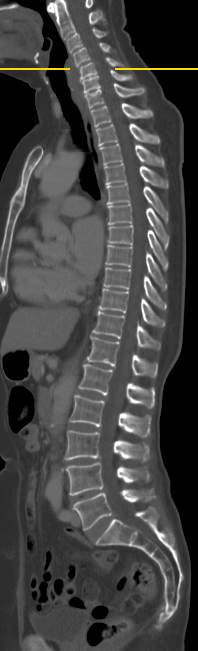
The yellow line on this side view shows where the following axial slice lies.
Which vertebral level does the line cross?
The line runs through the body of C5.
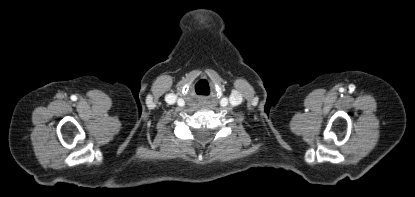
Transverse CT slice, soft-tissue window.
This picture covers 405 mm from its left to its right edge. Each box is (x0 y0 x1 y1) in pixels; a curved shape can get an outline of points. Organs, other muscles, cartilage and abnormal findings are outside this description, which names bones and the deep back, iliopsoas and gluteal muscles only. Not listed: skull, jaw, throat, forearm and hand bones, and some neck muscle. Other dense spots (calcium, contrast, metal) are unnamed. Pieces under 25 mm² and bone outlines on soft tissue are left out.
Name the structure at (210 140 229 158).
Left deep back muscles (part).
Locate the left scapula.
At (316 142 343 163).
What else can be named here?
Right deep back muscles (part): (166 140 189 156)
Right clavicle: (94 150 101 159)
Left clavicle: (304 150 314 161)
Part of C6: (175 126 189 132)
Right scapula: (65 143 93 165)
Right humerus: (57 116 88 150)
Left humerus: (320 111 351 147)
C5 vertebra: (174 111 232 136) and (175 131 191 138)